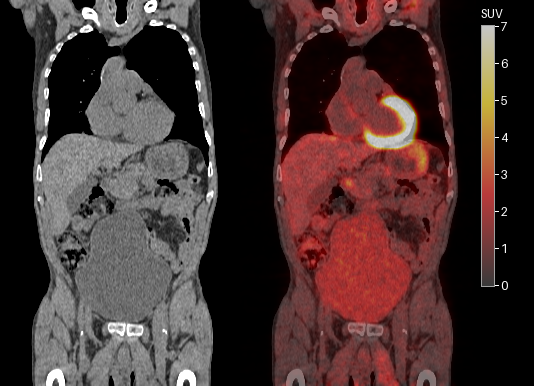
18F-FDG PET/CT, coronal view; left: CT; right: fused PET/CT.
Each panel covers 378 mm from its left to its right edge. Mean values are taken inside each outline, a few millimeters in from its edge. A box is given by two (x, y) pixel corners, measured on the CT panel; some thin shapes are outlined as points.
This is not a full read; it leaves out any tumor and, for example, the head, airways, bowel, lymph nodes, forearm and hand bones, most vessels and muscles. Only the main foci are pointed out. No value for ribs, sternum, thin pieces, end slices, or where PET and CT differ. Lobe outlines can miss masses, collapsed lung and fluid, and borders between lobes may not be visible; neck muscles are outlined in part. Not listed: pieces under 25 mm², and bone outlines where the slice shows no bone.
The plane lies in the middle of the trunk.
Gallbladder, (66, 178)-(95, 213), SUVmean 1.4, below the liver. The liver is at (42, 133)-(141, 233), SUVmean 1.9. Left lower lobe, outline (199, 120) (207, 144) (207, 162) (204, 158) (204, 152) (201, 151) (198, 145) (175, 136) (174, 138) (166, 138) (173, 127) (192, 124), SUVmean 0.5, well below the liver. Right lower lobe outline (58, 122) (87, 124) (90, 132) (85, 132) (83, 128) (79, 132) (78, 130) (64, 132) (51, 142) (42, 158) (44, 144) (48, 138) (49, 126): SUVmean 0.3, well below the liver. Right middle lobe (49, 88)-(95, 125): SUVmean 0.3, well below the liver. The left upper lobe is at (124, 26)-(200, 126), SUVmean 0.3, well below the liver. The right upper lobe is at (49, 32)-(118, 91), SUVmean 0.3, well below the liver. The pancreas is at (110, 163)-(148, 198), SUVmean 1.6, below the liver. Stomach, (145, 142)-(187, 179), SUVmean 2.2; within 1 cm of its outline or inside it: peak above SUV 7, the top of the scale. The left thyroid lobe is at (121, 13)-(134, 33), SUVmean 1.5, below the liver. The right thyroid lobe is at (109, 15)-(120, 33). Myocardium outline (143, 99) (158, 99) (173, 112) (172, 128) (162, 140) (131, 140) (124, 134) (123, 120) (129, 131) (141, 137) (156, 137) (164, 130) (168, 121) (166, 112) (156, 104) (138, 104): above SUV 7, the top of the scale. Right atrium, (86, 92)-(120, 134), SUVmean 1.3, below the liver. Left ventricle (124, 105)-(167, 136): SUVmean 2.1, similar to the liver. Aorta (102, 56)-(128, 110): SUVmean 1.1, below the liver. Left external iliac or femoral artery: (161, 304)-(167, 334). The right external iliac or femoral artery is at (77, 302)-(83, 329). Left external iliac or femoral vein, (152, 309)-(161, 336), SUVmean 0.9, below the liver. The right femoral vein is at (85, 311)-(90, 331). The portal and splenic vein is at (91, 169)-(99, 173) and (116, 172)-(119, 175). Pulmonary artery (123, 69)-(141, 91): SUVmean 1.1, below the liver. Left iliopsoas, (169, 283)-(188, 334), SUVmean 0.9. Right iliopsoas (58, 285)-(75, 327): SUVmean 0.9. The left pubic bone near the pubic tubercle is at (126, 324)-(142, 336), SUVmean 0.6. Right pubic bone near the pubic tubercle, (108, 322)-(125, 334), SUVmean 1.1. Left clavicle, (145, 0)-(156, 12), SUVmean 1.3. Right clavicle, (82, 7)-(97, 21), SUVmean 0.9. Left femur (176, 369)-(195, 385): SUVmean 0.3. The right femur is at (46, 369)-(64, 385), SUVmean 0.4. Right ribs: (79, 26)-(92, 33) and (67, 34)-(76, 38) and (56, 43)-(62, 51) and (49, 54)-(55, 61) and (45, 69)-(50, 76) and (44, 88)-(48, 98) and (45, 109)-(48, 125) and (39, 135)-(45, 149) and (37, 165)-(40, 181). Left ribs at (150, 21)-(161, 25) and (166, 24)-(174, 29) and (182, 36)-(187, 40) and (188, 49)-(194, 55) and (192, 62)-(198, 70) and (195, 81)-(198, 91) and (199, 103)-(203, 117) and (204, 131)-(210, 143) and (208, 163)-(212, 175) and (207, 191)-(212, 196).
There is a focus of increased uptake in the lower neck, left of the midline (peak SUV 3.3 in this picture), at (168, 0)-(176, 8). Focal uptake in the lower neck, left of the midline, at (130, 2)-(132, 6): peak SUV 2.6 in this picture.